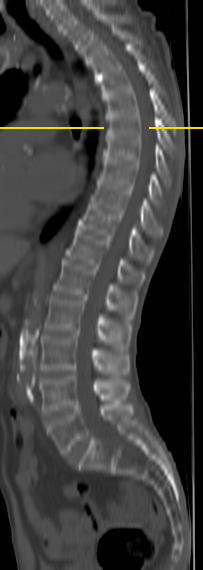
Sagittal CT along the spine; the yellow line, broken over the vertebra, marks the level of the next picture.
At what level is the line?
The slice is at T7.
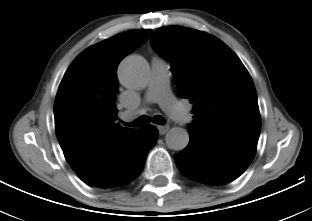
Axial CT, soft-tissue window.
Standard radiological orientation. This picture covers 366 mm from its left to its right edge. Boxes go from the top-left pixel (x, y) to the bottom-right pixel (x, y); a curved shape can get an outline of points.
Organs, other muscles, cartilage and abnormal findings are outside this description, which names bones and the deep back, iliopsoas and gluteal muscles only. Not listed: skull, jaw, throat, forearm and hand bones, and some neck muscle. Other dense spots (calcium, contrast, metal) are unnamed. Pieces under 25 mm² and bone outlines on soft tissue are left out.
Structures:
- Part of T6: (158, 198) to (162, 204)
- T7 vertebra: (143, 149) to (180, 195)
- Left 4th rib: (238, 54) to (255, 76)
- Left 5th rib: (258, 99) to (266, 117)
- Left 6th rib: (257, 135) to (265, 155)
- Left 7th rib: (226, 172) to (251, 192)
- Right 4th rib: (52, 69) to (64, 93)
- Right 5th rib: (47, 114) to (54, 132)
- Right 6th rib: (53, 146) to (64, 164)
- Right 7th rib: (71, 177) to (93, 196)
- Sternum: (139, 13) to (165, 28)
- Left scapula: (263, 133) to (291, 168)
- Right scapula: (24, 132) to (59, 168)
- Left deep back muscles: (166, 192) to (195, 206)
- Right deep back muscles: (123, 193) to (156, 207)